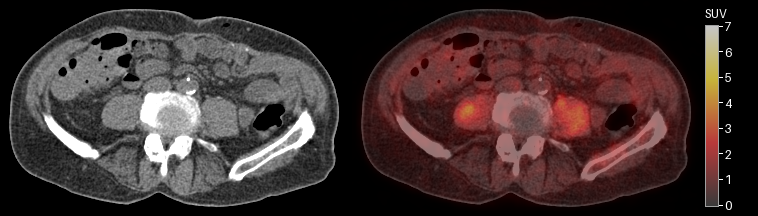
18F-FDG PET/CT, axial slice; CT on the left, PET fused with CT on the right.
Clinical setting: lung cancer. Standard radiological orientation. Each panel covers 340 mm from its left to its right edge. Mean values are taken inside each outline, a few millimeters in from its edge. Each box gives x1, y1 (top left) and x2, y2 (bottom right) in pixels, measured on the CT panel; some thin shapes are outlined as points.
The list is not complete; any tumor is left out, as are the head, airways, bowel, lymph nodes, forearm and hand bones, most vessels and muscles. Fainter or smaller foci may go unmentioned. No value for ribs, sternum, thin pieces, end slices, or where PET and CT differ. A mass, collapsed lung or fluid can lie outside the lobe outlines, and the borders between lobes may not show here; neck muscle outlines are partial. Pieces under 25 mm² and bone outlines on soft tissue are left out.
Level of the iliac crests.
On this slice:
Left common iliac artery: x1=189 y1=82 x2=197 y2=91
Inferior vena cava: x1=147 y1=77 x2=169 y2=90
Left deep back muscles: x1=170 y1=157 x2=220 y2=193; SUVmean about 0.8
Right deep back muscles: x1=104 y1=149 x2=157 y2=188; SUVmean about 0.7
Left gluteus medius: x1=261 y1=151 x2=297 y2=173
Left psoas: x1=203 y1=99 x2=236 y2=136; SUVmean about 2.7
Right psoas: x1=103 y1=94 x2=140 y2=128; SUVmean about 2.4
Left ilium: outline 304,109 313,122 314,131 310,138 263,162 242,178 229,179 230,169 238,160 253,156 285,136; SUVmean about 1.2
Right ilium: outline 44,114 49,114 70,136 96,149 96,158 78,155 67,147 50,130 44,121; SUVmean about 0.9
Vertebrae (parts of two levels): x1=141 y1=92 x2=185 y2=124 and x1=144 y1=134 x2=157 y2=156 and x1=177 y1=136 x2=193 y2=155 and outline 158,137 164,152 168,152 170,146 177,140 183,154 182,158 176,153 168,154 166,172 163,175 161,162 150,159 155,155 152,146 and x1=197 y1=139 x2=216 y2=150